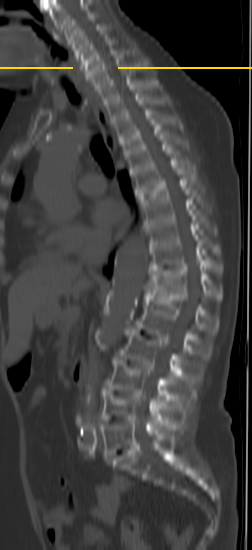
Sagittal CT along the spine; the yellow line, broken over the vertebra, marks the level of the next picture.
The line crosses the C6 vertebral body.
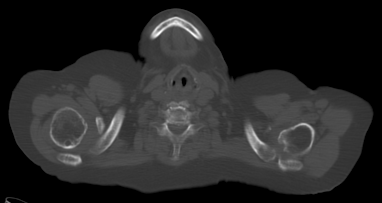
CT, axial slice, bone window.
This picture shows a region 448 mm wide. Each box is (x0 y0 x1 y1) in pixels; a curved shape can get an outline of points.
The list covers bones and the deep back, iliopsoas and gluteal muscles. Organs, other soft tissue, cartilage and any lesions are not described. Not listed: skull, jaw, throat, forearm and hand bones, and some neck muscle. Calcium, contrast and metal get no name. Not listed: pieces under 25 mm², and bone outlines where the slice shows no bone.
C6 vertebra at (161 102 198 120). Part of C7: outline 167,118 174,121 187,119 190,123 203,125 183,140 176,159 172,158 172,141 166,135 160,135 151,124 158,121 164,123. Left clavicle: (247 126 276 159). Right clavicle: (90 112 121 153). Left humerus: (279 122 314 157). Right humerus at (50 107 86 149). Left scapula at (277 151 301 169). The right scapula is at (58 152 80 165) and (96 118 104 135). The left deep back muscles (part) are at (182 136 203 156). Right deep back muscles (part): (147 135 169 154).